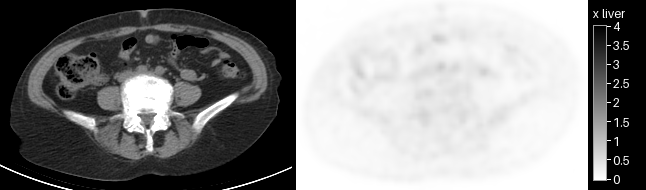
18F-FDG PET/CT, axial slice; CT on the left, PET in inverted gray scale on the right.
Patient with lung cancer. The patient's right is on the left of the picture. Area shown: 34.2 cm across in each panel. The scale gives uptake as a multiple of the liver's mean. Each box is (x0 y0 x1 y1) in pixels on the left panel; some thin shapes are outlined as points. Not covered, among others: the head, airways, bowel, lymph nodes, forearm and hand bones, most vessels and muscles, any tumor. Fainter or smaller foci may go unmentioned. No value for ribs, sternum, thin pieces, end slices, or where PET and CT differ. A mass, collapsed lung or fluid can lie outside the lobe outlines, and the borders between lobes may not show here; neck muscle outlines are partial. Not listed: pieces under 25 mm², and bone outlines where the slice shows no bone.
Level of the iliac crests.
Structures:
- Left common iliac artery: (155 66 164 75)
- Right common iliac artery: (136 65 147 73)
- Left common iliac vein: (144 72 152 75)
- Right common iliac vein: (119 71 133 81)
- Left paraspinal muscles: (156 122 194 156); about 0.3 x liver
- Right paraspinal muscles: (96 125 143 157); about 0.3 x liver
- Left psoas muscle: (174 82 198 104); about 0.2 x liver
- Right psoas muscle: (98 87 119 109); about 0.3 x liver
- Left iliac bone: outline 233,94 236,94 235,98 210,117 200,129 194,127 194,122 200,113
- Right iliac bone: (65 112 94 129)
- Vertebrae (parts of two levels): (129 76 171 100) and (112 94 182 128) and (146 99 155 103) and (129 122 143 132) and (146 122 164 150)